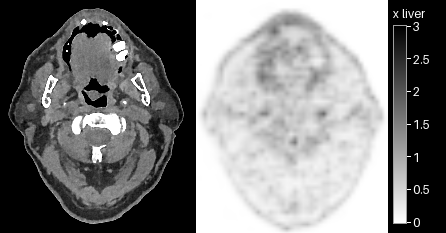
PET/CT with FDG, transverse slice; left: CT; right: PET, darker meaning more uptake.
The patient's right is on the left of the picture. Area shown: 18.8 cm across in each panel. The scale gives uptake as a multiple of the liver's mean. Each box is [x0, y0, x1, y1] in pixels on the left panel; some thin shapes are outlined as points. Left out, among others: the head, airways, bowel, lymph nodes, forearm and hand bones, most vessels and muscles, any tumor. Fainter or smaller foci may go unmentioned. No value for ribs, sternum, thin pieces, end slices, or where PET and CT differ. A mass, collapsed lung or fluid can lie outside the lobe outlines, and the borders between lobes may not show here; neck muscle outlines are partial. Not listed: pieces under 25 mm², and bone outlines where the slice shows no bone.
Level of the upper cervical spine.
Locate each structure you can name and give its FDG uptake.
The cervical vertebrae (parts of two levels) are at [83, 113, 120, 134] and [71, 116, 80, 134] and [121, 119, 125, 127] and [92, 145, 104, 161], mean uptake 0.6 times the liver's.
Focal uptake at the level of the upper neck, over 4 cm in front of the spine, near the midline, at [89, 19, 100, 24]: peak uptake 1.5 times the liver's mean.